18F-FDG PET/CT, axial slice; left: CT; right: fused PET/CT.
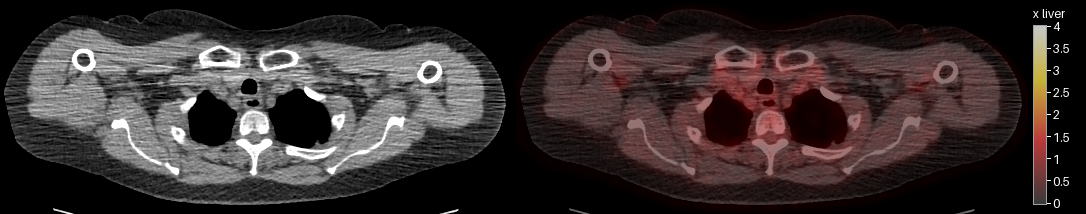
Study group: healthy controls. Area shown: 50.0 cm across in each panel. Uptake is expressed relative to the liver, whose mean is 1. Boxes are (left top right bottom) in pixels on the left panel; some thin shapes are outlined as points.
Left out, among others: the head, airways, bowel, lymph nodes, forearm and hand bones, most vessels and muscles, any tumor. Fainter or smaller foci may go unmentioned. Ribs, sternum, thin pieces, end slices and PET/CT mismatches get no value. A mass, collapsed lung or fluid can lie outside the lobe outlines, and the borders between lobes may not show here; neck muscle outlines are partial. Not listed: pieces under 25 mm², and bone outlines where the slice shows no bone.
Lower neck and top of the chest.
Anatomy and uptake:
- Upper lobe of the left lung: (272 92 326 143); about 0.2 x liver
- Upper lobe of the right lung: (190 95 234 143); about 0.2 x liver
- Left lobe of the thyroid: (251 73 261 79)
- Right lobe of the thyroid: (233 73 250 85)
- Left paraspinal muscles: (260 149 285 171); about 0.4 x liver
- Right paraspinal muscles: (220 149 250 171); about 0.4 x liver
- Left clavicle: (260 50 299 70); about 0.4 x liver
- Right clavicle: (199 46 239 67); about 0.4 x liver
- Left humerus: (417 60 441 83); about 0.3 x liver
- Right humerus: (72 48 95 71); about 0.3 x liver
- Left scapula: outline 392,116 402,117 402,124 390,127 379,145 365,153 353,154 343,160 351,154 368,149 377,143 and (328 163 340 172)
- Right scapula: (112 118 161 164) and (165 163 178 173)
- Vertebra: (240 110 268 134) and outline 240,139 252,146 257,146 263,141 264,143 270,141 271,143 257,153 256,166 254,167 256,172 254,174 251,172 254,166 252,156 247,149 238,145 237,141; about 0.9 x liver
- Right ribs: (181 98 194 111) and (172 127 183 143)
- Left ribs: (304 87 323 98) and (332 115 344 129) and (286 146 336 158)